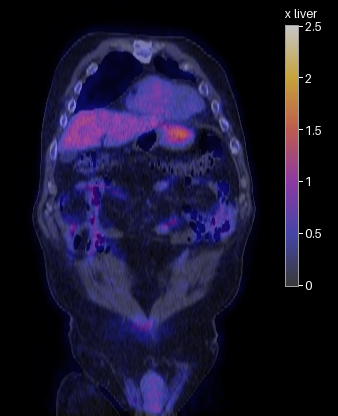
18F-FDG PET/CT, coronal view; PET fused with CT.
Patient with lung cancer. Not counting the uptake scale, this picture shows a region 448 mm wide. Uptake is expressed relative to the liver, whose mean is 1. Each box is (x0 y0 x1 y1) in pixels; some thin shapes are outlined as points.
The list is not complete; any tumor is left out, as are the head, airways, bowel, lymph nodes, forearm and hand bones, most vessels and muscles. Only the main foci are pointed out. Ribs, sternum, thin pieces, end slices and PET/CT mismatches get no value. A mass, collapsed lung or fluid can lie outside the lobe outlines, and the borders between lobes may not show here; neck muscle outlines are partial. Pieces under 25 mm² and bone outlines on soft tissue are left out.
The plane lies in the front part of the trunk.
Gallbladder at (60 150 75 162). Liver (59 109 156 152): here 0.9 times the whole liver's mean. Right middle lobe, (75 81 125 112), mean uptake 0.2 times the liver's. Left upper lobe: (155 59 192 77). Right upper lobe, (89 53 140 80), mean uptake 0.2 times the liver's. Stomach (133 125 194 149): mean uptake 0.7 times the liver's. The myocardium is at (174 88 203 112). The left ventricle is at (192 100 197 105). Right ventricle (129 75 188 118): mean uptake 0.7 times the liver's. Sternum at (132 41 152 62). The right ribs are at (75 81 80 93) and (68 100 74 112) and (61 116 66 127) and (50 141 55 159). Left ribs at (199 84 207 93) and (212 100 218 112) and (220 119 227 130) and (230 141 239 152).